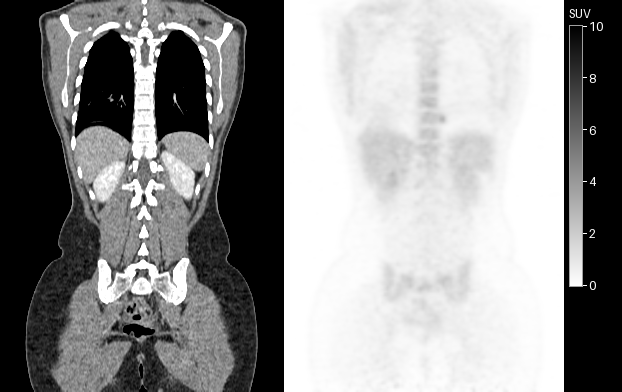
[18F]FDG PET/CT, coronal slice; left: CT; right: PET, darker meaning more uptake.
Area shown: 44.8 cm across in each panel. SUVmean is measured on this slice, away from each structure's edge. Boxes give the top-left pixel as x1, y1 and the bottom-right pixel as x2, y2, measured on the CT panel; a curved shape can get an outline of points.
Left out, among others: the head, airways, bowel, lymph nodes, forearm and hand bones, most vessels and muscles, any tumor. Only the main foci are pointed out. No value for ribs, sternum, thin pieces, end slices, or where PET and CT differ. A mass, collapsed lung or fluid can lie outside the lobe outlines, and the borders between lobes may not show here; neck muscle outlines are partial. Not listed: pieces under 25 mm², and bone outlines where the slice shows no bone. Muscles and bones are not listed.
The plane lies in the back part of the trunk.
On this slice:
Left kidney: x1=161 y1=152 x2=194 y2=200; SUVmean 1.8
Right kidney: x1=92 y1=159 x2=124 y2=202; SUVmean 1.9
Liver: x1=76 y1=126 x2=127 y2=183; SUVmean 1.8
Left lower lobe: x1=156 y1=47 x2=208 y2=140; SUVmean 0.5
Right lower lobe: x1=74 y1=47 x2=133 y2=140; SUVmean 0.6
Left upper lobe: x1=162 y1=30 x2=203 y2=70; SUVmean 0.4
Right upper lobe: x1=88 y1=30 x2=127 y2=55; SUVmean 0.5
Spleen: x1=162 y1=131 x2=207 y2=170; SUVmean 1.7
Focal uptake in the left lung field, in or next to the left lower lobe, at x1=156 y1=116 x2=159 y2=121: peak SUV 2.8 in this picture.